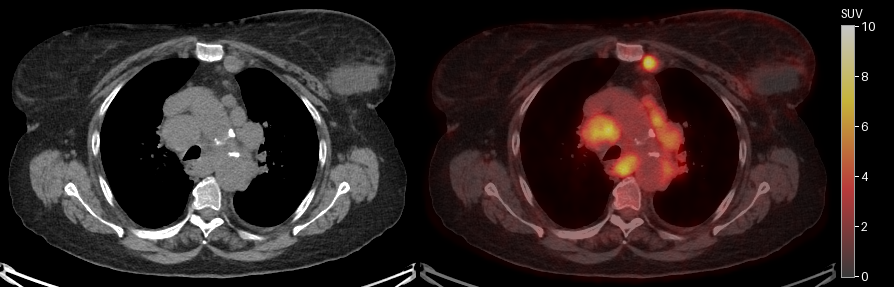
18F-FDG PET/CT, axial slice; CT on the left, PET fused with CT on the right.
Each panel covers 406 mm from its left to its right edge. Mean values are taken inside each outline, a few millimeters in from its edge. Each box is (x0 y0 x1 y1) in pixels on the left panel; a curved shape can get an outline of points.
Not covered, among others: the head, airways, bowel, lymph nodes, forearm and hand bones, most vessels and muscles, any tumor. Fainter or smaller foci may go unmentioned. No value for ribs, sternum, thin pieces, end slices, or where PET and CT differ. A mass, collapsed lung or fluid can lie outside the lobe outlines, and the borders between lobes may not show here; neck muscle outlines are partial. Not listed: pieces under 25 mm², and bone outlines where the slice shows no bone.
The slice passes through the chest.
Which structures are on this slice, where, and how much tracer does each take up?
Left lower lobe, (234 194 300 227), SUVmean about 0.5. Right lower lobe (117 197 186 227): SUVmean about 0.5. Left upper lobe (237 69 318 199): SUVmean about 0.5. Right upper lobe, (100 60 196 203), SUVmean about 0.5. Aorta, (193 95 253 190), SUVmean about 2.3 outside the focus. The left deep back muscles are at (210 227 240 248), SUVmean about 0.9. Right deep back muscles (174 227 201 246): SUVmean about 1.1. Left scapula: (293 182 349 233). The right scapula is at outline 69,183 75,186 81,199 97,216 120,227 123,231 122,234 120,235 112,226 93,215 76,196 67,193 65,187. The sternum is at (196 43 223 61). Vertebra (193 178 220 210) and (191 216 223 235): SUVmean about 2.1. Right ribs: (99 89 118 115) and (92 134 98 156) and (101 179 113 206) and outline 190,212 188,219 177,232 170,236 148,237 141,236 138,233 158,232 171,228 183,221. Left ribs: (304 100 320 124) and (319 143 325 166) and (293 194 311 221) and (240 233 262 239).
There is a focus of increased uptake in the chest, left of the midline, next to the sternum (peak SUV 8.4 in this picture), at (222 55 236 69). Focal uptake in the chest, right of the midline, next to the aorta, at (163 115 199 143): peak SUV 8.0 in this picture. Focal uptake in the chest, near the midline, next to the aorta and the spine, at (194 154 216 176): peak SUV 7.4 in this picture. There is a focus of increased uptake in the chest, left of the midline, next to the aorta (peak SUV 6.0 in this picture), at (227 104 258 148). A focus of increased uptake lies in the aorta, at (245 165 250 173); peak SUV 4.9 in this picture.